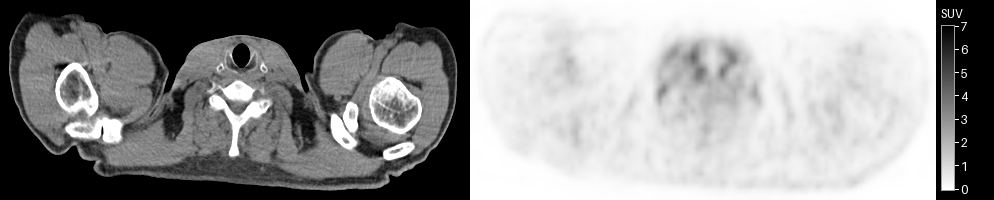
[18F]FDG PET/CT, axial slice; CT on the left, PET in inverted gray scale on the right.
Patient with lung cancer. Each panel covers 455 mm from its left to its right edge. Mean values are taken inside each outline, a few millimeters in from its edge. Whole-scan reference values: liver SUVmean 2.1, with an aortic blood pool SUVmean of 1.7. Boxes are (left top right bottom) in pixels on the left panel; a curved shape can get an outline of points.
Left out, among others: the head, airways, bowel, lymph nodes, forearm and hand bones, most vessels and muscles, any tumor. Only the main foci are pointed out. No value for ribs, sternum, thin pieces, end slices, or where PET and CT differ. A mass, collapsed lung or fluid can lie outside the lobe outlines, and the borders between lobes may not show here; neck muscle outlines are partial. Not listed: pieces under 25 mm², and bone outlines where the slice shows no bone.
Level of the lower cervical spine.
| Structure | Location | Uptake |
|---|---|---|
| left deep back muscles (part) | (244 124 270 156) | SUVmean 0.9 |
| right deep back muscles (part) | (197 117 226 146) | SUVmean 0.8 |
| left clavicle | (330 114 357 148) | SUVmean 0.8 |
| right clavicle | (102 118 123 141) | SUVmean 1.3 |
| left humerus | (369 77 421 133) | SUVmean 0.7 |
| right humerus | (55 63 97 117) | SUVmean 0.8 |
| left scapula | (343 103 358 136) and (384 142 413 159) | SUVmean 0.7 |
| right scapula | (66 116 101 138) | SUVmean 0.9 |
| cervical vertebrae (parts of two levels) | (208 81 253 99) and outline 211,95 221,98 236,115 243,114 254,101 270,101 263,113 248,117 238,127 236,154 230,154 233,124 224,108 211,105 | SUVmean 1.7 |
Focal uptake in the lower neck, right of the midline, next to the spine, at (214 47 235 81): peak SUV 4.3 in this picture. A focus of increased uptake lies in the lower neck, left of the midline, in front of the spine, at (249 49 266 77); peak SUV 3.7 in this picture. Focal uptake in the lower neck, far right of the midline, at (189 85 195 96): peak SUV 3.4 in this picture.